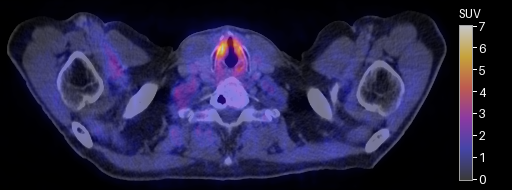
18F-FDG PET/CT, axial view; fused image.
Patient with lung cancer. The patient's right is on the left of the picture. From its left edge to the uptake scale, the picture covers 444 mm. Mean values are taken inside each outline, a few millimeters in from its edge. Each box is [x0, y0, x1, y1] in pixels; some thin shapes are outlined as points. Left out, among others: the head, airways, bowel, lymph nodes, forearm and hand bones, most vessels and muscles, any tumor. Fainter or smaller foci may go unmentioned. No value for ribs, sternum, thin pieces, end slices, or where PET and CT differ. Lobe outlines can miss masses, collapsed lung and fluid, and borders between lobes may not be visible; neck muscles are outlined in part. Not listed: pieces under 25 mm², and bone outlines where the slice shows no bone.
The slice passes through the thoracic inlet.
Left thyroid lobe: [250, 60, 256, 71]. Right thyroid lobe: [201, 59, 209, 70]. The left deep back muscles are at [236, 124, 267, 155], SUVmean about 1.1. Right deep back muscles [190, 124, 221, 155]: SUVmean about 1.3. The left clavicle is at [309, 89, 335, 121], SUVmean about 0.4. The right clavicle is at [120, 84, 155, 118], SUVmean about 0.8. The left humerus is at [356, 60, 403, 115], SUVmean about 0.4. Right humerus, [57, 50, 103, 109], SUVmean about 0.4. Left scapula, [366, 128, 389, 151] and [330, 86, 337, 115], SUVmean about 0.6. The right scapula is at [71, 121, 91, 146], SUVmean about 0.8. The vertebrae (parts of three levels) are at [225, 78, 238, 82] and [201, 81, 247, 106] and [188, 109, 223, 123] and [227, 109, 270, 126], SUVmean about 1.7. Right rib: [179, 109, 190, 117].
A focus of increased uptake lies in the lower neck, near the midline, at [215, 38, 244, 73]; peak SUV 6.8 in this picture.